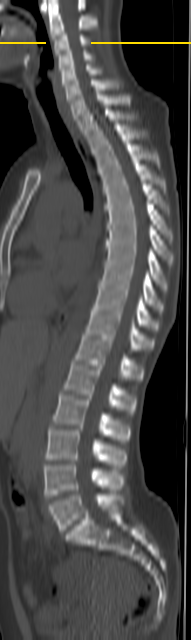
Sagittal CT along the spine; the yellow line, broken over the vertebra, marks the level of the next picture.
The line runs through the body of C3.
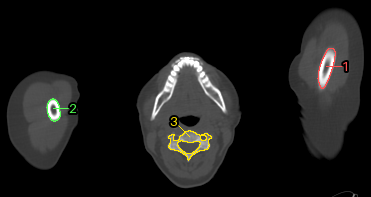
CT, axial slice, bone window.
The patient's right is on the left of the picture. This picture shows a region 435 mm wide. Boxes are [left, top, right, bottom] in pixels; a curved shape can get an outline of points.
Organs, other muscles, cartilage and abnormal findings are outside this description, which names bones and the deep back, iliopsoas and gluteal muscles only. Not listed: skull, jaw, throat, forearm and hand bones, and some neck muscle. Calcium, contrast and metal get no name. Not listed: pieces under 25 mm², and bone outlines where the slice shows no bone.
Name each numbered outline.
1: left humerus
2: right humerus
3: C3